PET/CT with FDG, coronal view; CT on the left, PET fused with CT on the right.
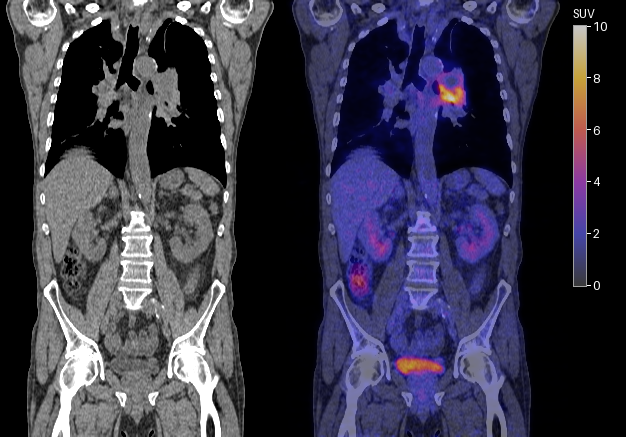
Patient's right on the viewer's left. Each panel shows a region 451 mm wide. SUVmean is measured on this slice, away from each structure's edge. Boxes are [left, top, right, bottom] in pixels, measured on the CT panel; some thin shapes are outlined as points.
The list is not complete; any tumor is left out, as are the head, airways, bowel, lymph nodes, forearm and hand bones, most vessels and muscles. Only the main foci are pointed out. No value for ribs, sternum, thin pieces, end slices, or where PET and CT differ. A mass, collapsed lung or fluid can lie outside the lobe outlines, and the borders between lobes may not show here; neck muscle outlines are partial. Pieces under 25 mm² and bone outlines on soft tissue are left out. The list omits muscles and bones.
The plane lies in the middle of the trunk.
Left adrenal gland: [158, 189, 167, 198]. Right adrenal gland: [104, 182, 117, 198]. Urinary bladder [111, 358, 158, 372]: peak SUV 8.2 in this picture. Left kidney [170, 204, 212, 262]: SUVmean about 2.6. Right kidney [72, 212, 105, 260] and [99, 206, 103, 209]: SUVmean about 2.9. Liver [45, 150, 112, 262]: SUVmean about 2.0. The left lower lobe is at [147, 99, 225, 185], SUVmean about 0.3. Right lower lobe [45, 109, 124, 175] and [115, 114, 120, 117]: SUVmean about 0.8. The right middle lobe is at [53, 107, 94, 123]. Left upper lobe, [149, 21, 214, 104], SUVmean about 0.4. Right upper lobe [55, 21, 120, 110]: SUVmean about 0.6. Pancreas: [183, 189, 200, 200]. Spleen, [184, 167, 218, 194], SUVmean about 1.7. Stomach, [159, 169, 183, 188], SUVmean about 1.7. Right thyroid lobe: [124, 19, 127, 25]. Aorta [128, 103, 151, 205] and [136, 58, 155, 76]: SUVmean about 1.6. Left iliac artery: outline 153,296 158,302 160,302 167,323 164,323 161,313 154,308 150,299. The left iliac vein is at [140, 298, 153, 314] and [162, 324, 169, 337], SUVmean about 1.7. The right iliac vein is at outline 115,289 119,291 120,299 108,315 106,331 101,333 100,324 109,308 110,296, SUVmean about 1.8. Pulmonary artery, [99, 90, 116, 106], SUVmean about 1.6.
Increased uptake in or close to the right kidney lies at [86, 236, 88, 239] and [90, 244, 98, 252]; brightest of these: peak SUV 4.7 in this picture.
Increased uptake in the chest, left of the midline, next to the left upper lobe covers [149, 71, 179, 108] (peak over SUV 10, where the scale ends).
Further areas of uptake in the abdomen or pelvis: [65, 274, 79, 288]; peak SUV 5.4 in this picture.